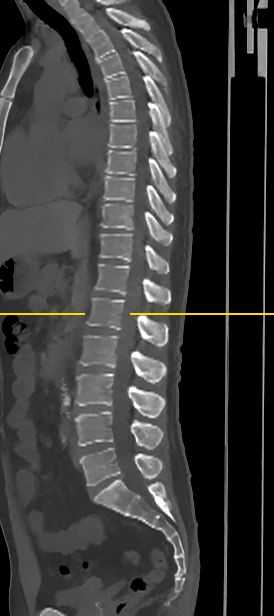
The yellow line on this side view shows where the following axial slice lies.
The line runs through the body of L1.
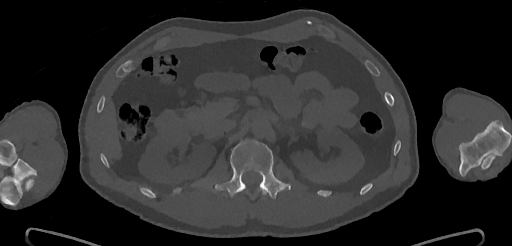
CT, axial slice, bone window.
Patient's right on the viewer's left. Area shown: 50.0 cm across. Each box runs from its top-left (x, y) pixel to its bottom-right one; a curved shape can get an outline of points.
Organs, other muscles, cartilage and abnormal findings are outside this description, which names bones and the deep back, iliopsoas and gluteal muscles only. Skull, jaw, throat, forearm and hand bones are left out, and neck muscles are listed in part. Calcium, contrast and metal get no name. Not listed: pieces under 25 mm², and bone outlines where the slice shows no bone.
| Structure | Location |
|---|---|
| L1 | (216, 139) to (291, 196) |
| left rib 8 | (366, 61) to (379, 76) |
| left rib 9 | (385, 92) to (394, 105) |
| left rib 10 | (394, 141) to (400, 156) |
| left rib 11 | (360, 183) to (372, 194) |
| left rib 12 | (317, 191) to (330, 196) |
| right rib 8 | (115, 60) to (130, 77) |
| right rib 9 | (97, 97) to (103, 113) |
| right rib 10 | (101, 154) to (108, 166) |
| right rib 11 | (141, 188) to (156, 197) |
| right rib 12 | (174, 188) to (182, 193) |
| left humerus | (459, 120) to (511, 173) |
| left paraspinal muscles | (258, 191) to (345, 223) |
| right paraspinal muscles | (166, 192) to (248, 223) |
| left psoas muscle | (278, 163) to (288, 174) |
| right psoas muscle | (212, 158) to (225, 177) |